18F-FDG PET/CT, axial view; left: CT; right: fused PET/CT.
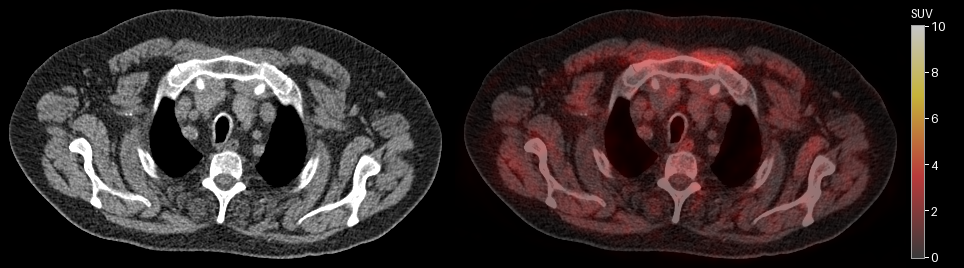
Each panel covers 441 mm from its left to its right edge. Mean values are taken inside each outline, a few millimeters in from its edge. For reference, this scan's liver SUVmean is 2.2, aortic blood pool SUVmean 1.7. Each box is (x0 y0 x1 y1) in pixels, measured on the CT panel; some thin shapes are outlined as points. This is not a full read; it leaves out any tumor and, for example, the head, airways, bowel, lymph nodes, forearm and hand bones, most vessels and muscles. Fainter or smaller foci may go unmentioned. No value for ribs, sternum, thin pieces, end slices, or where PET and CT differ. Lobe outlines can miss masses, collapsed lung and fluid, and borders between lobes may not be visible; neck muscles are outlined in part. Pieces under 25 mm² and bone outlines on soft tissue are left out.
Level of the thoracic inlet.
Left upper lobe, (256 107 303 185), SUVmean 0.4, well below the liver. Right upper lobe, (152 101 200 176), SUVmean 0.4, well below the liver. Left thyroid lobe (233 95 253 128): SUVmean 1.6, below the liver. The right thyroid lobe is at (198 97 220 117). The left deep back muscles are at (229 195 263 223), SUVmean 0.8. Right deep back muscles, (178 190 217 220), SUVmean 0.9. Left clavicle at (255 83 265 93). Right clavicle at (196 78 203 88). The left scapula is at outline 363,156 375,160 379,170 365,180 366,194 358,207 357,221 347,224 351,209 343,204 325,212 319,211 297,223 308,213 343,199 351,191 356,166, SUVmean 1.1. Right scapula, outline 79,138 88,142 92,168 102,182 112,190 142,196 147,199 146,204 100,191 101,206 95,206 91,202 93,188 84,169 84,159 69,148, SUVmean 1.5. Sternum at (198 55 260 80). The vertebra is at outline 223,152 238,155 242,172 238,179 229,172 218,172 212,177 212,182 224,192 236,183 245,188 229,198 223,220 218,222 221,204 203,181 210,177 213,156, SUVmean 1.7. Right ribs: outline 175,66 185,85 174,99 163,95 153,111 158,90 166,85 167,75 and (139 149 157 177). Left ribs at (275 76 302 117) and (296 160 317 189).
There is a focus of increased uptake in the lower neck or upper chest, left of the midline, next to the sternum (peak SUV 4.1 in this picture), at (240 53 278 68). There is a focus of increased uptake in the lower neck or upper chest, right of the midline, next to the sternum (peak SUV 3.3 in this picture), at (193 53 211 59).